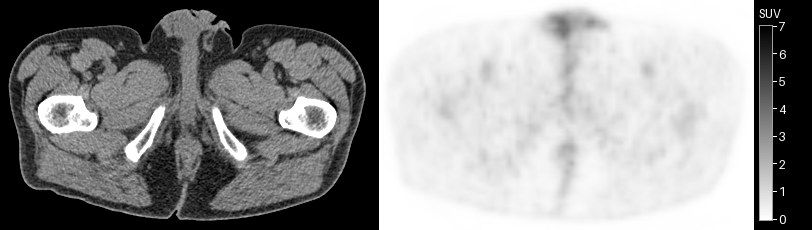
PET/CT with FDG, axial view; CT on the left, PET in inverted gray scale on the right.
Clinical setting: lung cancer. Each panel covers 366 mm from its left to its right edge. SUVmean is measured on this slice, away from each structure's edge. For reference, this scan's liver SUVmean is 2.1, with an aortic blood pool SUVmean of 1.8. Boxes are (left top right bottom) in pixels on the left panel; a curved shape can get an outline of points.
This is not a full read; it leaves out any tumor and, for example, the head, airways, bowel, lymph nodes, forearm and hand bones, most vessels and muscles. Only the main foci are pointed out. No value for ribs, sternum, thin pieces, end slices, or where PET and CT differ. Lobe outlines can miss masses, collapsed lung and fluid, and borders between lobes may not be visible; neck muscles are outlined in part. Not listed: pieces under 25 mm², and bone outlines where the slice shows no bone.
Pelvic level.
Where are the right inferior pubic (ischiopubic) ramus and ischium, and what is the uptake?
Outline 159,106 162,106 162,116 149,147 138,159 131,160 125,148 145,128; SUVmean about 1.0.
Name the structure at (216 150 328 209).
Left gluteus maximus, SUVmean about 0.5.
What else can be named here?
Left femur: (279 96 336 138); SUVmean about 0.9
Right femur: (38 95 96 133); SUVmean about 0.9
Right gluteus maximus: (38 144 148 202); SUVmean about 0.5
Left inferior pubic (ischiopubic) ramus and ischium: outline 213,108 218,109 225,127 244,146 247,152 244,159 236,159 222,144 213,119; SUVmean about 0.9